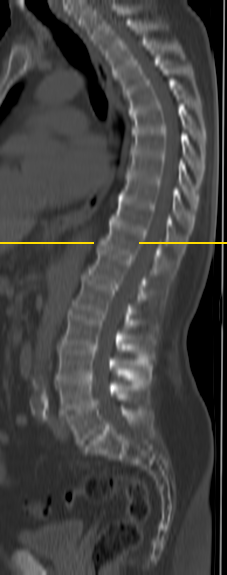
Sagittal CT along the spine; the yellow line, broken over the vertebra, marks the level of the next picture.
The line runs through the body of T11.
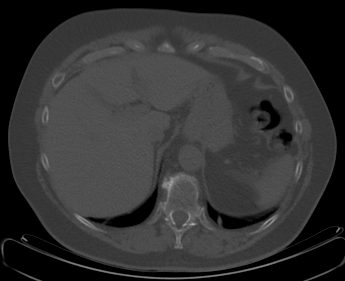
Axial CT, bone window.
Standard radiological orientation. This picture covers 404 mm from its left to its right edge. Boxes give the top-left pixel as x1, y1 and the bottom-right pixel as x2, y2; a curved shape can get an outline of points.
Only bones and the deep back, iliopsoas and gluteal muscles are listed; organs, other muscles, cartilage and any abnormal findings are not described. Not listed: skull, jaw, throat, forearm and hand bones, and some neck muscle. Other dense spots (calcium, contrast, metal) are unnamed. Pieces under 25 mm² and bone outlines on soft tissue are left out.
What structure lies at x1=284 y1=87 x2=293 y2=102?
Left rib 7.
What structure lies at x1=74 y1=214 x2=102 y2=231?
Right rib 10.
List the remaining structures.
Left paraspinal muscles: x1=183 y1=232 x2=230 y2=255
Left rib 10: x1=250 y1=215 x2=277 y2=234
Part of T10: x1=171 y1=226 x2=189 y2=248
Left rib 6: x1=259 y1=62 x2=266 y2=71
Left rib 8: x1=295 y1=121 x2=301 y2=133
Right paraspinal muscles: x1=122 y1=228 x2=173 y2=250
Left rib 9: x1=295 y1=162 x2=301 y2=179
Right rib 8: x1=42 y1=107 x2=47 y2=124
Left rib 11: x1=198 y1=208 x2=206 y2=223
Right rib 7: x1=53 y1=74 x2=63 y2=87
T11: x1=163 y1=174 x2=198 y2=226
Right rib 9: x1=41 y1=154 x2=48 y2=170